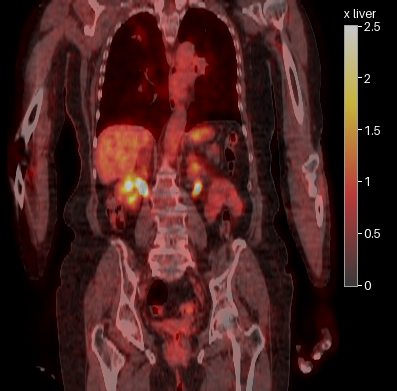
FDG PET/CT, coronal slice; fused image.
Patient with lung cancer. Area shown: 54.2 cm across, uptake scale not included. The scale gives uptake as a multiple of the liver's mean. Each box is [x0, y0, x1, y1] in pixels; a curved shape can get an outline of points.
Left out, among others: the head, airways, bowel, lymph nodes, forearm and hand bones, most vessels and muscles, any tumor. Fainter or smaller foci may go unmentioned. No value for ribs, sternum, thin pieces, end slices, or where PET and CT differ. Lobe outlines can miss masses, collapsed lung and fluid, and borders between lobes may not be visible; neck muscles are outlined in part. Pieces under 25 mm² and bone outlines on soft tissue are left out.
The plane lies in the middle of the trunk.
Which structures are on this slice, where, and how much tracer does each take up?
Anatomy and uptake:
- Left adrenal gland: [187, 153, 191, 162]
- Right adrenal gland: [143, 144, 150, 155]
- Left kidney: [187, 163, 209, 180]; mean uptake 1.1 times the liver's
- Right kidney: [114, 169, 147, 209]; mean uptake 1.4 times the liver's
- Liver: [95, 125, 151, 184]; here 1.1 times the whole liver's mean
- Left lower lobe: [185, 78, 240, 130]; mean uptake 0.3 times the liver's
- Right lower lobe: [97, 50, 169, 137]; mean uptake 0.3 times the liver's
- Left upper lobe: [178, 9, 235, 93]; mean uptake 0.3 times the liver's
- Right upper lobe: [111, 13, 163, 52]; mean uptake 0.3 times the liver's
- Pancreas: [206, 147, 219, 162]; mean uptake 0.4 times the liver's
- Stomach: [185, 128, 214, 143]; mean uptake 1.1 times the liver's
- Left atrium: [172, 81, 183, 93]
- Aorta: [164, 103, 186, 159] and [176, 41, 194, 68]; mean uptake 0.8 times the liver's
- Pulmonary artery: [194, 59, 204, 65]
- Right gluteus maximus: [86, 285, 91, 309]
- Left gluteus medius: [238, 250, 267, 321]; mean uptake 0.3 times the liver's
- Right gluteus medius: [89, 247, 116, 327]; mean uptake 0.4 times the liver's
- Left gluteus minimus: outline 231,278 235,278 238,296 246,310 248,321 242,321 236,309 234,297 231,296
- Right gluteus minimus: outline 117,288 119,296 115,315 113,321 108,324 108,319 111,310 113,309 114,297
- Left psoas: [182, 194, 205, 246]; mean uptake 0.3 times the liver's
- Left iliopsoas: [210, 253, 230, 277]; mean uptake 0.2 times the liver's
- Right psoas: [135, 194, 152, 246]; mean uptake 0.4 times the liver's
- Left ilium and acetabulum: outline 239,238 240,241 244,241 246,246 241,250 241,255 230,278 230,293 237,315 234,315 233,318 223,318 217,325 221,337 217,337 216,340 211,340 209,343 209,328 213,309 209,282 212,281 212,278 219,278 230,263 233,262 233,244; mean uptake 0.3 times the liver's
- Left ischium: [197, 350, 203, 362]
- Right ilium and acetabulum: [111, 241, 143, 349]; mean uptake 0.4 times the liver's
- Right ischium: [146, 350, 154, 362]
- Sacrum: [152, 263, 181, 277]; mean uptake 0.4 times the liver's
- Left femur: [217, 313, 263, 390]; mean uptake 0.3 times the liver's
- Right femur: [92, 325, 123, 390]; mean uptake 0.3 times the liver's
- Left humerus: [283, 44, 303, 124] and [263, 0, 286, 30] and [302, 153, 318, 174]; mean uptake 0.2 times the liver's
- Right humerus: [22, 91, 42, 140]; mean uptake 0.2 times the liver's
- Left scapula: [243, 3, 266, 24]; mean uptake 0.3 times the liver's
- Right scapula: outline 88,0 96,0 99,6 119,6 120,3 123,3 121,8 102,9 96,19 92,37 86,37 84,30 86,25 88,28 92,27 95,18 94,9
- Vertebrae (parts of 9 levels): [151, 0, 163, 8] and [176, 0, 186, 8] and [156, 9, 178, 27] and [163, 28, 177, 40] and [160, 160, 171, 171] and [152, 175, 178, 190] and [151, 194, 184, 212] and [155, 213, 184, 230] and [154, 231, 186, 249] and [149, 250, 190, 268]; mean uptake 0.5 times the liver's
- Right ribs: [130, 9, 152, 15] and [115, 22, 119, 30] and [107, 38, 110, 46] and [103, 50, 107, 58] and [100, 63, 104, 71] and [100, 75, 103, 83] and [98, 88, 101, 99] and [96, 109, 99, 121] and [93, 138, 96, 146] and [93, 169, 95, 177]
- Left ribs: [190, 0, 203, 5] and [180, 9, 184, 18] and [217, 16, 226, 21] and [229, 25, 233, 33] and [233, 38, 238, 49] and [236, 53, 241, 62] and [237, 66, 240, 74] and [236, 81, 240, 93] and [238, 100, 241, 112] and [242, 125, 246, 137] and [249, 153, 252, 162] and [247, 181, 251, 190]
On PET there is increased uptake at [124, 181, 132, 190], [130, 197, 132, 199] and [134, 178, 147, 193], in or next to the right kidney (brightest of these: peak over 2.5 x liver, where the scale ends).
Further areas of uptake in the abdomen or pelvis: [194, 185, 200, 193]; peak over 2.5 x liver, where the scale ends.